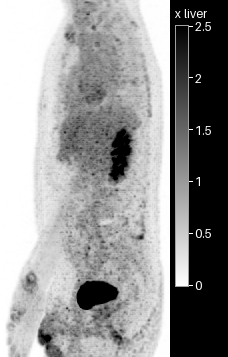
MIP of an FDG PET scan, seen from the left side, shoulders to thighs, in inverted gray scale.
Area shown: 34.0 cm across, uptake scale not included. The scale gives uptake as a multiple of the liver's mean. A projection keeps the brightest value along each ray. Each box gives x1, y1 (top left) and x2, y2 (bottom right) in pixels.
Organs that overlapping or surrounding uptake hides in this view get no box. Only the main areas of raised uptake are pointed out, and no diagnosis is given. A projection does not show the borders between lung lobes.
Visible uptake, head to foot:
Heart: x1=61 y1=66 x2=110 y2=122; peak uptake 2.1 times the liver's mean
Liver: x1=50 y1=105 x2=136 y2=184; projected value about 1.3 x the liver's mean
Urinary bladder: x1=75 y1=280 x2=119 y2=311; peak over 2.5 x liver, where the scale ends
Kidney region: x1=103 y1=124 x2=135 y2=188; peak over 2.5 x liver, where the scale ends
There is a focus of increased uptake at the level of the region below the hip bones (peak over 2.5 x liver, where the scale ends), at x1=39 y1=329 x2=52 y2=343.